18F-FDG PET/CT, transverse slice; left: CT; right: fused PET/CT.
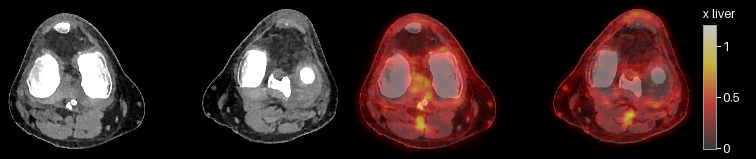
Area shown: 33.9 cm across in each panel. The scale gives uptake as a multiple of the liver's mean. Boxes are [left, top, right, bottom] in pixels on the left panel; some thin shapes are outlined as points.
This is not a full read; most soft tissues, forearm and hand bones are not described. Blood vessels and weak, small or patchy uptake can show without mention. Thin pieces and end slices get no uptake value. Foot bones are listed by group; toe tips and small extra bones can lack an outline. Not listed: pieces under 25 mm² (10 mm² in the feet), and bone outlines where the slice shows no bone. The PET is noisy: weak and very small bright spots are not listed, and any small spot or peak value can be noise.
Knee region.
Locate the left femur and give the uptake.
At [240, 51, 266, 88] and [298, 64, 316, 83]; mean uptake 0.1 times the liver's.
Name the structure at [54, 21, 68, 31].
Right patella.
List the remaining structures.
Right femur: [77, 51, 111, 99] and [28, 54, 59, 97]; mean uptake 0.1 times the liver's
Left tibia: [260, 74, 313, 100]